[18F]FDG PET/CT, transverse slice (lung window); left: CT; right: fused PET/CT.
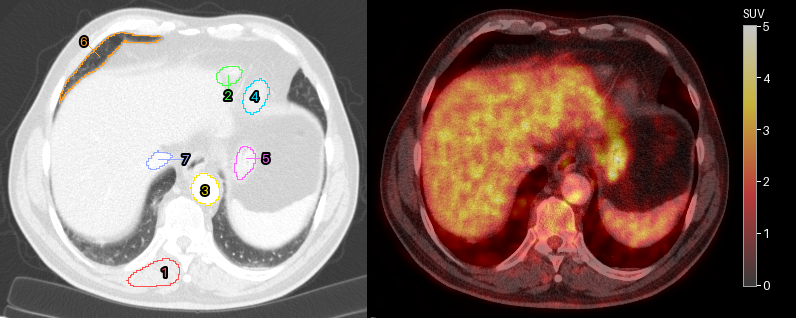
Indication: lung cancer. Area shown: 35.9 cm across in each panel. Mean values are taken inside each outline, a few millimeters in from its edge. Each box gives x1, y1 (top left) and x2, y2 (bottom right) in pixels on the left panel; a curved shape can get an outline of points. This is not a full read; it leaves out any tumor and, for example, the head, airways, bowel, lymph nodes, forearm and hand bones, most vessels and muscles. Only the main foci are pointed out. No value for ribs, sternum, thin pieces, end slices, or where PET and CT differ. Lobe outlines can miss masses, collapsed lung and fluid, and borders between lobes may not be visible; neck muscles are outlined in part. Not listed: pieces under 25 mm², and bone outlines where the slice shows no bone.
Level of the lung bases and upper abdomen.
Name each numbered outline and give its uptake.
1: right paraspinal muscles, mean SUV 0.8
2: right ventricle
3: aorta, mean SUV 2.1, below the liver
4: heart muscle
5: stomach with its contents
6: middle lobe of the right lung
7: IVC, mean SUV 2.4, similar to the liver
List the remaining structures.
Liver: x1=51 y1=67 x2=221 y2=236; mean SUV 2.8
Lower lobe of the left lung: outline 223,181 230,223 238,236 253,246 262,249 281,246 307,225 313,213 306,239 292,256 275,266 251,268 236,265 220,251 214,242 213,217 223,196 and x1=314 y1=113 x2=326 y2=132 and x1=219 y1=170 x2=224 y2=179 and x1=322 y1=173 x2=326 y2=188; mean SUV 0.9, well below the liver
Lower lobe of the right lung: outline 166,167 175,169 175,182 162,195 156,210 152,240 138,256 121,265 103,265 88,259 66,236 59,215 71,229 99,243 121,238 139,219 151,181; mean SUV 1.1, well below the liver
Upper lobe of the left lung: x1=287 y1=69 x2=324 y2=114; mean SUV 0.4, well below the liver
Spleen: x1=231 y1=197 x2=309 y2=245; mean SUV 2.3, below the liver
Left paraspinal muscles: x1=190 y1=260 x2=236 y2=291; mean SUV 0.7
Sternum: x1=183 y1=29 x2=196 y2=34
Vertebrae (parts of two levels): x1=163 y1=197 x2=210 y2=262 and x1=171 y1=252 x2=192 y2=269; mean SUV 2.3
Right ribs: x1=51 y1=78 x2=62 y2=109 and x1=43 y1=144 x2=48 y2=174 and x1=49 y1=209 x2=90 y2=265 and outline 158,229 164,233 164,240 153,257 135,268 126,268 151,244
Left ribs: x1=317 y1=86 x2=327 y2=109 and x1=325 y1=138 x2=332 y2=163 and x1=314 y1=195 x2=324 y2=228 and outline 207,233 218,254 233,266 253,272 278,271 267,279 246,279 226,271 214,261 204,244